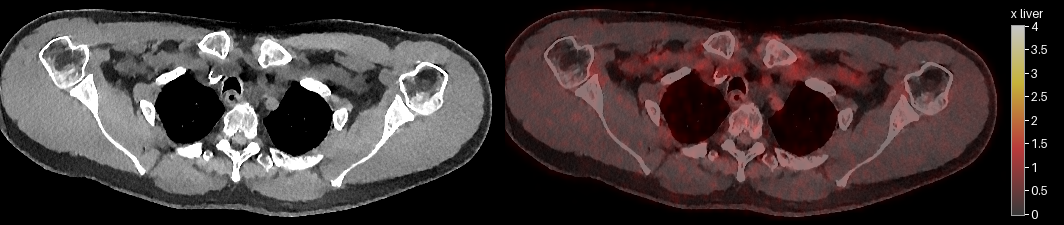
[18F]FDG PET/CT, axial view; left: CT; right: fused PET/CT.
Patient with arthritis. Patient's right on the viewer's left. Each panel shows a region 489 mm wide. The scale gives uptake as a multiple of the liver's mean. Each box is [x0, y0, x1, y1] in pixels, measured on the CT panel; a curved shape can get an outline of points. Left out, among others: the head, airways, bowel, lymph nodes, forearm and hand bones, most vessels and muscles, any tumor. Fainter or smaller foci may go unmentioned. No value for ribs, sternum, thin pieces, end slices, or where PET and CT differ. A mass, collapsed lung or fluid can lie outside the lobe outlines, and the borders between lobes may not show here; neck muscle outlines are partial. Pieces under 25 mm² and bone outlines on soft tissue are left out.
The slice passes through the thoracic inlet.
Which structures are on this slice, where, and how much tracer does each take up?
[{"structure": "left upper lobe", "location": "[264, 83, 334, 156]", "uptake": "mean uptake 0.2 times the liver's"}, {"structure": "right upper lobe", "location": "[154, 74, 223, 143]", "uptake": "mean uptake 0.3 times the liver's"}, {"structure": "left deep back muscles", "location": "[241, 159, 271, 183]", "uptake": "mean uptake 0.4 times the liver's"}, {"structure": "right deep back muscles", "location": "[198, 155, 231, 178]", "uptake": "mean uptake 0.4 times the liver's"}, {"structure": "left clavicle", "location": "[259, 40, 291, 66]", "uptake": "mean uptake 0.5 times the liver's"}, {"structure": "right clavicle", "location": "[199, 31, 229, 57]", "uptake": "mean uptake 0.4 times the liver's"}, {"structure": "left humerus", "location": "[401, 61, 447, 114]", "uptake": "mean uptake 0.2 times the liver's"}, {"structure": "right humerus", "location": "[40, 37, 88, 88]", "uptake": "mean uptake 0.2 times the liver's"}, {"structure": "left scapula", "location": "outline 398,95 415,112 415,117 399,126 374,156 350,169 340,186 333,185 345,170 375,151 384,136 388,109", "uptake": "mean uptake 0.5 times the liver's"}, {"structure": "right scapula", "location": "outline 84,75 91,75 97,94 97,116 103,131 113,143 137,160 143,174 104,137 93,115 70,94 70,87", "uptake": "mean uptake 0.4 times the liver's"}, {"structure": "vertebrae (parts of two levels)", "location": "[222, 106, 257, 137] and [218, 140, 229, 149] and [244, 143, 258, 151] and outline 218,147 229,150 233,155 237,153 239,158 245,152 252,152 251,156 247,157 238,166 238,179 235,182 232,180 233,160 228,152 and [202, 150, 215, 160] and [255, 153, 272, 169]", "uptake": "mean uptake 0.7 times the liver's"}, {"structure": "right ribs", "location": "[155, 67, 185, 83] and [140, 101, 156, 124] and [178, 144, 201, 155]"}, {"structure": "left ribs", "location": "[300, 78, 330, 95] and [332, 110, 347, 129] and [270, 150, 322, 169]"}]